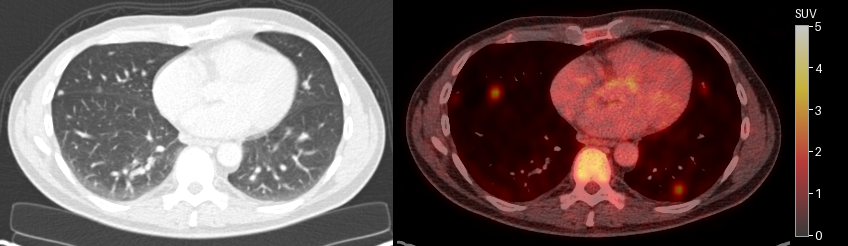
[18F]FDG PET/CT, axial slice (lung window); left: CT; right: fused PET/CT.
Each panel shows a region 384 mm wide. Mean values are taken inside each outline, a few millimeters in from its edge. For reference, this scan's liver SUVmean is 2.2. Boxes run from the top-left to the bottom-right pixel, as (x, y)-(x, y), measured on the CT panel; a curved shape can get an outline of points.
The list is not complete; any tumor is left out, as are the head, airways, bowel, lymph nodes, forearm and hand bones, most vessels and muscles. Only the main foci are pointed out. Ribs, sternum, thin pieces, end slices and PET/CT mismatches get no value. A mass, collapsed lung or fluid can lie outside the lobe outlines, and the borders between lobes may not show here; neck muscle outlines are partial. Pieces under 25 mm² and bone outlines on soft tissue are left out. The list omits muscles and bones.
The slice passes through the chest.
The lower lobe of the left lung is at (227, 103)-(343, 199), mean SUV 0.5, well below the liver. Lower lobe of the right lung, (51, 92)-(178, 193), mean SUV 0.4, well below the liver. Middle lobe of the right lung (53, 41)-(187, 103): mean SUV 0.3, well below the liver. Upper lobe of the left lung, outline (258, 32) (291, 33) (314, 44) (329, 64) (341, 103) (310, 103) (288, 112) (298, 89) (298, 70) (288, 56) (253, 37), mean SUV 0.3, well below the liver. Heart muscle outline (264, 53) (281, 53) (294, 63) (297, 89) (291, 106) (277, 123) (250, 131) (248, 124) (263, 120) (284, 99) (287, 86) (284, 67) (278, 62) (264, 63) (241, 85) (219, 85) (219, 81): mean SUV 1.7, below the liver. Left atrium (185, 103)-(246, 136): mean SUV 1.5, below the liver. Right atrium, (153, 60)-(201, 120), mean SUV 1.5, below the liver. The left ventricle is at (216, 63)-(286, 125), mean SUV 1.7, below the liver. The right ventricle is at (185, 41)-(264, 82), mean SUV 1.3, below the liver. Aorta (216, 143)-(241, 166): mean SUV 1.7, below the liver.